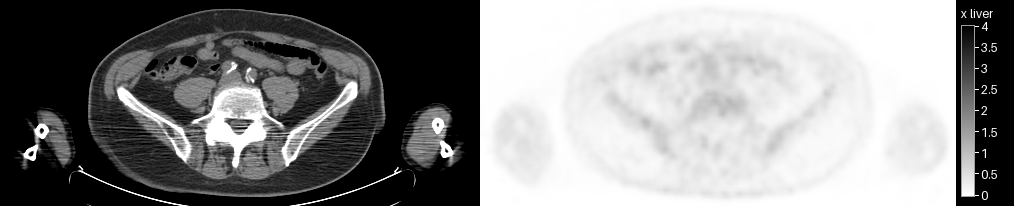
FDG PET/CT, axial view; CT on the left, PET in inverted gray scale on the right.
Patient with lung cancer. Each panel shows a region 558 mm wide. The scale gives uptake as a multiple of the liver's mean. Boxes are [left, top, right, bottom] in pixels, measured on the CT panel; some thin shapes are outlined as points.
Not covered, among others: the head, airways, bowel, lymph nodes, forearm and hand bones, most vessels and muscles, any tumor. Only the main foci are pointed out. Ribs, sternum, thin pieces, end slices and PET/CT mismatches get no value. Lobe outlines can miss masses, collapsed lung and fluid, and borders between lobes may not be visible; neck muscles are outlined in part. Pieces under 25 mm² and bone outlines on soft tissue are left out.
Lower abdomen, at the iliac crests.
Outlined structures:
- Left common iliac artery: [245, 68, 256, 81]
- Right common iliac artery: [222, 61, 235, 73]
- Left common iliac vein: [230, 72, 240, 81]
- Right common iliac vein: [219, 74, 230, 86]
- Left paraspinal muscles: [242, 145, 280, 178]; about 0.3 x liver
- Right paraspinal muscles: [192, 138, 230, 177]; about 0.4 x liver
- Left gluteus medius: outline 344,106 347,107 347,113 341,123 327,136 304,149 303,146 312,132; about 0.3 x liver
- Right gluteus medius: outline 130,110 160,127 168,140 168,146 163,145 141,127 130,116; about 0.3 x liver
- Left psoas muscle: [263, 77, 296, 111]; about 0.3 x liver
- Right psoas muscle: [175, 78, 212, 108]; about 0.4 x liver
- Left iliac bone: outline 352,81 356,83 356,96 320,122 304,139 295,158 286,165 282,149 290,133 327,110; about 0.7 x liver
- Right iliac bone: outline 119,87 148,110 182,129 190,146 185,161 177,154 173,144 155,121 120,99 117,92; about 0.7 x liver
- Vertebra: outline 235,87 255,90 266,114 281,124 280,127 269,129 256,125 253,128 259,138 250,141 240,150 236,166 232,163 235,151 231,143 213,139 212,136 223,125 234,135 240,136 255,124 255,120 224,117 212,127 193,123 212,110 217,96; about 0.8 x liver